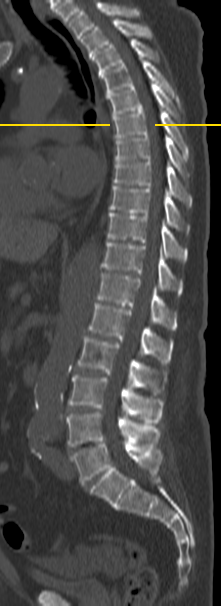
The yellow line on this side view shows where the following axial slice lies.
The line runs through the body of T6.
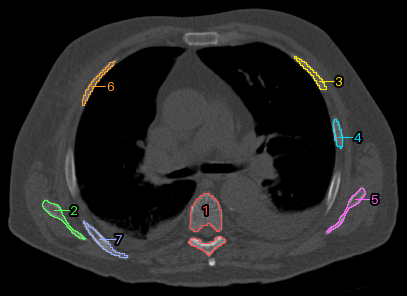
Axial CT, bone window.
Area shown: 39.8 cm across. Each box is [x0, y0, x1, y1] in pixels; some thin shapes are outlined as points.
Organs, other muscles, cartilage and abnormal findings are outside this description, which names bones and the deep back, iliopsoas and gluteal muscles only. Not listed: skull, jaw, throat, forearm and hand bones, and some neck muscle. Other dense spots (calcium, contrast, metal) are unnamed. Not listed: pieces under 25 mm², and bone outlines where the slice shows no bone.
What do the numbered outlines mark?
1: T6 vertebra
2: right scapula
3: left 4th rib
4: left 5th rib
5: left scapula
6: right 4th rib
7: right 6th rib
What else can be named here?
Part of T5: [208, 258, 215, 265]
Left 6th rib: [325, 173, 339, 214]
Right 5th rib: [65, 152, 76, 195]
Sternum: [184, 32, 218, 44]
Left deep back muscles: [217, 246, 256, 263]
Right deep back muscles: [160, 247, 204, 266]